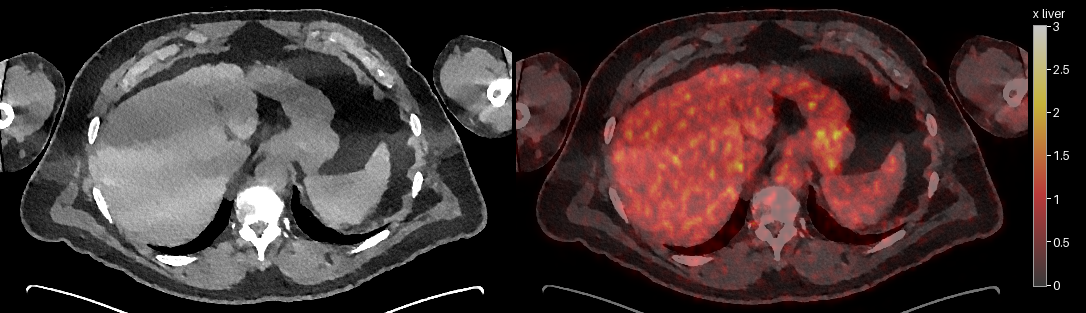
FDG PET/CT, transverse slice; CT on the left, PET fused with CT on the right.
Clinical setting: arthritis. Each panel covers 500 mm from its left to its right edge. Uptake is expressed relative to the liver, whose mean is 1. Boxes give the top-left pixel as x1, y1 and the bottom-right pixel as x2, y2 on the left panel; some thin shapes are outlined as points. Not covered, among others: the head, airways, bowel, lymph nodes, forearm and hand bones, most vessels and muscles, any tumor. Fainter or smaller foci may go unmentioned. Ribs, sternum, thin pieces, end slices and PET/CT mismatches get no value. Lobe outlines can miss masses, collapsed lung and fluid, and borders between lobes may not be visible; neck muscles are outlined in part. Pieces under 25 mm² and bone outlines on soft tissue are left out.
Lower chest and upper abdomen.
[{"structure": "liver", "location": "x1=94 y1=62 x2=257 y2=246", "uptake": "here 1.0 times the whole liver's mean"}, {"structure": "left lower lobe", "location": "outline 295,190 298,203 328,231 345,236 374,233 357,242 312,238 296,223 292,209"}, {"structure": "right lower lobe", "location": "outline 224,202 232,202 228,223 208,246 180,255 158,249 183,247 197,239 212,224"}, {"structure": "spleen", "location": "x1=305 y1=142 x2=390 y2=227", "uptake": "mean uptake 0.7 times the liver's"}, {"structure": "stomach", "location": "x1=245 y1=64 x2=338 y2=175", "uptake": "mean uptake 1.0 times the liver's; in or next to it: peak uptake 2.2 times the liver's mean"}, {"structure": "aorta", "location": "x1=255 y1=161 x2=287 y2=187", "uptake": "mean uptake 1.0 times the liver's"}, {"structure": "inferior vena cava", "location": "x1=230 y1=157 x2=241 y2=172"}, {"structure": "left deep back muscles", "location": "x1=268 y1=242 x2=333 y2=279", "uptake": "mean uptake 0.2 times the liver's"}, {"structure": "right deep back muscles", "location": "x1=191 y1=243 x2=256 y2=285", "uptake": "mean uptake 0.2 times the liver's"}, {"structure": "left humerus", "location": "x1=488 y1=76 x2=511 y2=106", "uptake": "mean uptake 0.3 times the liver's"}, {"structure": "right humerus", "location": "x1=0 y1=102 x2=13 y2=127", "uptake": "mean uptake 0.2 times the liver's"}, {"structure": "vertebrae (parts of two levels)", "location": "x1=248 y1=189 x2=280 y2=211 and x1=248 y1=214 x2=279 y2=233 and x1=240 y1=225 x2=254 y2=235 and outline 275,232 277,232 277,235 263,249 262,258 258,255 254,243 240,235 245,234 246,236 262,239 264,236"}, {"structure": "right ribs", "location": "x1=89 y1=119 x2=99 y2=144 and x1=94 y1=189 x2=113 y2=222 and x1=158 y1=256 x2=197 y2=265"}, {"structure": "left ribs", "location": "x1=411 y1=114 x2=420 y2=136 and x1=412 y1=172 x2=420 y2=198 and x1=284 y1=219 x2=288 y2=227 and x1=348 y1=231 x2=387 y2=253"}]